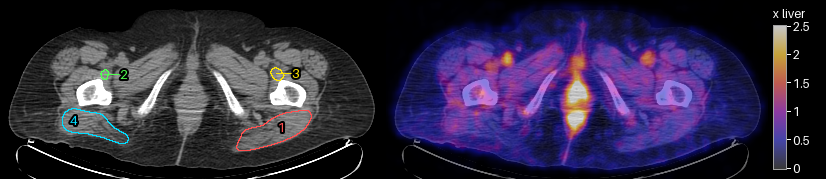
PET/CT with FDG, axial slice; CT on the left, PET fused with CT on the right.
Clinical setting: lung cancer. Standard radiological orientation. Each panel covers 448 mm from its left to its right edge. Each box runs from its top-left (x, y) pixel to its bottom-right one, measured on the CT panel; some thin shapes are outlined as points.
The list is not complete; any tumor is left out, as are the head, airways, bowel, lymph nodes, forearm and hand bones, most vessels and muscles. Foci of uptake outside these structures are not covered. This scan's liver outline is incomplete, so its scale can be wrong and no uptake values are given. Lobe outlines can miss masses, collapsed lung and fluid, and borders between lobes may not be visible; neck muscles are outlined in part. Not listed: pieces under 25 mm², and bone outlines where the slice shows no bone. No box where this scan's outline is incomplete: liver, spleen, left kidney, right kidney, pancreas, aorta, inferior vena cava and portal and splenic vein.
Pelvic level.
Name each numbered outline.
1: left gluteus maximus
2: right iliopsoas muscle
3: left iliopsoas muscle
4: right gluteus maximus
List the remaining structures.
Left ischiopubic ramus and ischium: outline (214, 71) (225, 81) (243, 110) (241, 115) (235, 114) (230, 108) (222, 87) (213, 74)
Right ischiopubic ramus and ischium: outline (169, 70) (170, 72) (161, 85) (149, 111) (144, 115) (139, 114) (140, 106) (149, 96) (159, 78)
Left femur: (271, 80) to (306, 106)
Right femur: (76, 79) to (110, 105)